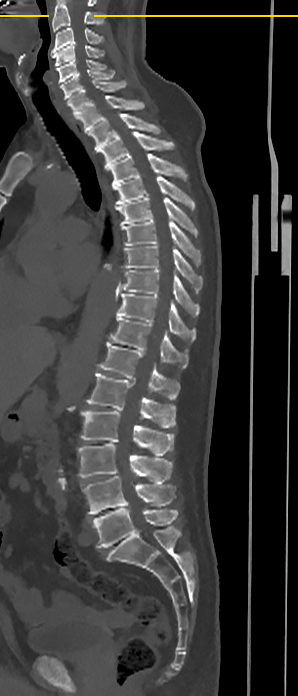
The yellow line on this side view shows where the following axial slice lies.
The line crosses the C2 vertebral body.
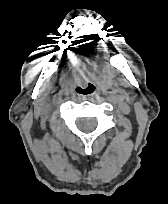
Axial CT, soft-tissue window.
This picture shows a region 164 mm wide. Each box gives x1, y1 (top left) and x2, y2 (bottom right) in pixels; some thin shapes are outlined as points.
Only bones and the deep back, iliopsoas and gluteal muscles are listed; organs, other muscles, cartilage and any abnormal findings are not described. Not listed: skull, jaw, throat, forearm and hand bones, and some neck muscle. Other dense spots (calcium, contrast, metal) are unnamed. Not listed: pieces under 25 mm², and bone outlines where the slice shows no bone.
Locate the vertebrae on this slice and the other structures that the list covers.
Labeled structures:
- C2 vertebra: x1=61 y1=101 x2=114 y2=154